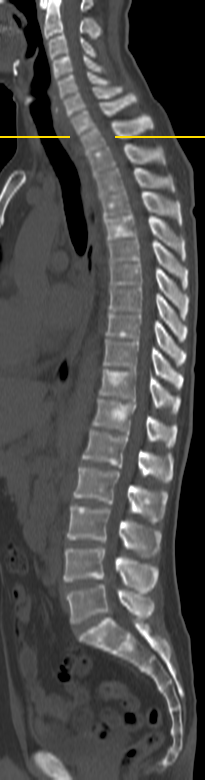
The yellow line on this side view shows where the following axial slice lies.
The line crosses the T1 vertebral body.
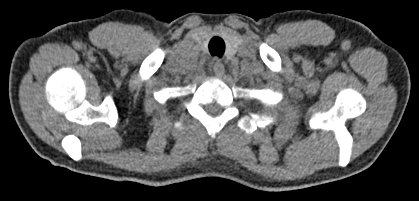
Axial CT, soft-tissue window.
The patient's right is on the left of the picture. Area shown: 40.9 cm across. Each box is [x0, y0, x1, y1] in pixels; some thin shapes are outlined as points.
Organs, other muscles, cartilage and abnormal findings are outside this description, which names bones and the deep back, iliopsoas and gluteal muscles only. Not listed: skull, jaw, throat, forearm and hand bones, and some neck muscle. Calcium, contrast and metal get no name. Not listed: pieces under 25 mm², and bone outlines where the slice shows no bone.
T1: [185, 82, 237, 138]. Part of T2 at [239, 117, 255, 131]. Left rib 1 at [235, 88, 280, 103]. Left rib 2: [250, 114, 271, 125]. The right rib 1 is at [155, 87, 193, 102]. The left clavicle is at [259, 43, 281, 72]. Right clavicle at [139, 48, 164, 81]. Right humerus at [46, 67, 86, 113]. The left scapula is at [309, 88, 365, 165]. The right scapula is at [63, 96, 116, 126] and [61, 135, 81, 159]. Left paraspinal muscles (part) at [220, 124, 248, 156]. Right paraspinal muscles (part) at [175, 120, 206, 151].